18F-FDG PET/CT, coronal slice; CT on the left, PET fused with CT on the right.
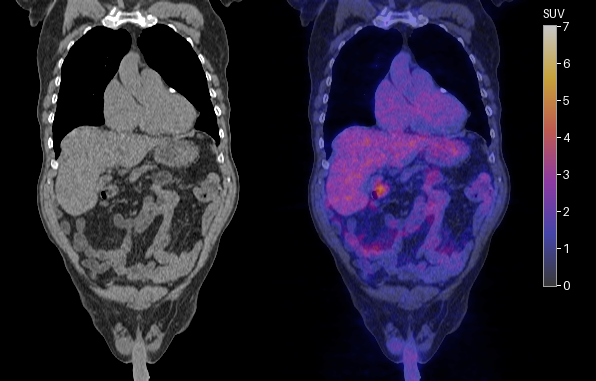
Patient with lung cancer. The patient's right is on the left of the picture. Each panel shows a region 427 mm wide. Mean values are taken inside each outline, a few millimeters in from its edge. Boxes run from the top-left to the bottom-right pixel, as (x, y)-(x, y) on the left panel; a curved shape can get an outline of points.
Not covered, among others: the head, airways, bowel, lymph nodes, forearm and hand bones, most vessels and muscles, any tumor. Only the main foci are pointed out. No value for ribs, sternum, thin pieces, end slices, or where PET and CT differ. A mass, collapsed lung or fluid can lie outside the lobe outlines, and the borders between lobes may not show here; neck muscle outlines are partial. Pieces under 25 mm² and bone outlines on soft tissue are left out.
The plane lies in the front part of the trunk.
| Structure | Location | Uptake |
|---|---|---|
| gallbladder | (96, 178)-(105, 190) | - |
| liver | (55, 126)-(165, 215) | SUVmean about 2.6 |
| left lower lobe | (196, 103)-(219, 142) | SUVmean about 0.3 |
| right lower lobe | outline (83, 118) (100, 123) (98, 125) (81, 123) (67, 130) (58, 143) (58, 155) (55, 155) (54, 131) (73, 120) (82, 120) | - |
| right middle lobe | (53, 81)-(108, 130) | SUVmean about 0.3 |
| left upper lobe | (137, 24)-(209, 110) | SUVmean about 0.3 |
| right upper lobe | (60, 28)-(129, 83) | SUVmean about 0.4 |
| pancreas | (129, 163)-(155, 181) | SUVmean about 1.3 |
| stomach | (154, 139)-(197, 166) | SUVmean about 2.4 |
| myocardium | (144, 90)-(195, 132) | SUVmean about 1.9 |
| right atrium | (102, 79)-(139, 129) | SUVmean about 2.1 |
| left ventricle | (158, 99)-(190, 129) | SUVmean about 2.0 |
| right ventricle | (137, 105)-(153, 130) | SUVmean about 1.7 |
| aorta | (118, 53)-(142, 100) | SUVmean about 1.8 |
| junction of the right ventricular outflow tract and the main pulmonary artery | (140, 68)-(164, 95) | SUVmean about 1.8 |
| right clavicle | (110, 9)-(114, 14) | - |
| sternum | (113, 11)-(144, 27) | - |
| right ribs | (84, 26)-(89, 33) and (67, 41)-(72, 50) and (59, 58)-(62, 67) and (55, 77)-(59, 85) and (52, 94)-(56, 102) and (48, 113)-(53, 123) and (48, 137)-(52, 147) and (51, 160)-(56, 168) | - |
| left ribs | (168, 24)-(176, 31) and (187, 38)-(192, 46) and (198, 54)-(203, 63) and (206, 71)-(209, 80) and (210, 90)-(214, 97) and (214, 107)-(220, 115) and (219, 130)-(223, 136) and (218, 152)-(223, 160) | - |
There is also increased uptake at (105, 186)-(111, 192) (peak SUV 4.8 in this picture).